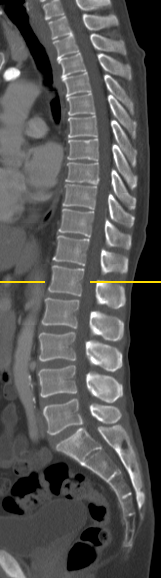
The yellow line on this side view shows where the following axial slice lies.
The slice is at L1.
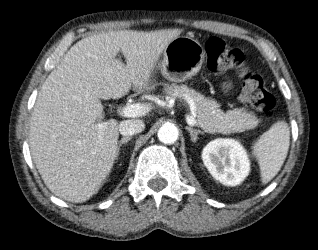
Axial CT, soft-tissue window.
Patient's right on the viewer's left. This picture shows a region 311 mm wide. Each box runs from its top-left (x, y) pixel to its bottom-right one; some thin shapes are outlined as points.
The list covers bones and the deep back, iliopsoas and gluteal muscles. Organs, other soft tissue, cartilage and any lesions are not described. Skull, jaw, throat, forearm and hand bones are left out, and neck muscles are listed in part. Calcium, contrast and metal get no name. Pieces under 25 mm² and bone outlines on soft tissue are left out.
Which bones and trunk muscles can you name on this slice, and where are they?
[{"structure": "L1 vertebra", "location": "(128, 145) to (194, 205)"}, {"structure": "left 9th rib", "location": "(281, 79) to (290, 98)"}, {"structure": "left 10th rib", "location": "(292, 120) to (297, 138)"}, {"structure": "left 11th rib", "location": "(261, 183) to (276, 195)"}, {"structure": "left 12th rib", "location": "(208, 200) to (223, 207)"}, {"structure": "right 9th rib", "location": "(27, 89) to (36, 107)"}, {"structure": "right 10th rib", "location": "(23, 142) to (31, 165)"}, {"structure": "right 11th rib", "location": "(51, 197) to (65, 205)"}, {"structure": "right 12th rib", "location": "(100, 200) to (111, 207)"}, {"structure": "left deep back muscles", "location": "(163, 197) to (234, 229)"}, {"structure": "right deep back muscles", "location": "(83, 200) to (153, 230)"}]